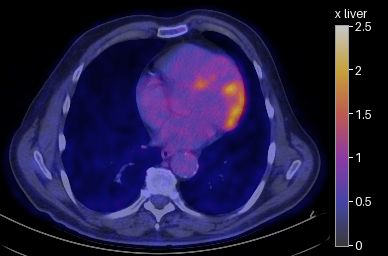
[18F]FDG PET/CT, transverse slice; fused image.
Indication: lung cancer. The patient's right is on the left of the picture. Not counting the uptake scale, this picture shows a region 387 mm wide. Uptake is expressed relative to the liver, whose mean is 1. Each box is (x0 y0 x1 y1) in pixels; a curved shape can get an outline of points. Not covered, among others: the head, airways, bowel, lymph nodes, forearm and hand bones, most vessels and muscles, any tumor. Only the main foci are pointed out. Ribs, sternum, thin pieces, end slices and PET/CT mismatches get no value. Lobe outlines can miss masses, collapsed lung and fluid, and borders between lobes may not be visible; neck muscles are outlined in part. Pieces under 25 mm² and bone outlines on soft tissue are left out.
Thoracic level.
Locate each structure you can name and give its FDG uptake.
Left lower lobe (181 143 268 214): mean uptake 0.4 times the liver's. Right lower lobe (63 129 160 211): mean uptake 0.4 times the liver's. Right middle lobe, (64 39 163 137), mean uptake 0.2 times the liver's. Left upper lobe, outline 208,31 230,39 253,66 268,120 268,146 259,143 231,146 220,142 240,123 247,109 248,94 245,79 236,60 222,44 206,34, mean uptake 0.3 times the liver's. Myocardium, outline 215,58 231,62 243,86 240,109 232,124 221,130 216,126 228,115 235,98 234,82 229,72 219,66 213,70 200,91 190,90 203,68, mean uptake 1.3 times the liver's. The left atrium is at (159 110 213 147), mean uptake 0.8 times the liver's. Right atrium (136 76 168 128): mean uptake 0.8 times the liver's. The left ventricle is at (188 67 234 126), mean uptake 0.9 times the liver's. Right ventricle (159 44 214 88): mean uptake 0.7 times the liver's. Aorta, (170 152 198 178) and (174 95 181 99), mean uptake 0.7 times the liver's. Left deep back muscles (163 214 204 231): mean uptake 0.4 times the liver's. Right deep back muscles (120 212 153 230): mean uptake 0.3 times the liver's. Left scapula at (286 160 300 178). Right scapula at (34 151 50 178). Sternum at (157 25 187 37). Vertebrae (parts of two levels) at (146 169 175 198) and (145 202 152 206) and (165 204 172 207) and (145 205 173 220). Right ribs: (72 66 81 82) and (63 97 69 114) and (59 135 64 151) and (62 172 75 203) and outline 143,190 146,198 135,211 122,216 113,214 131,206 140,197. Left ribs at (254 62 261 78) and (265 99 272 119) and (267 143 274 164) and (238 183 263 214) and (174 194 200 216).